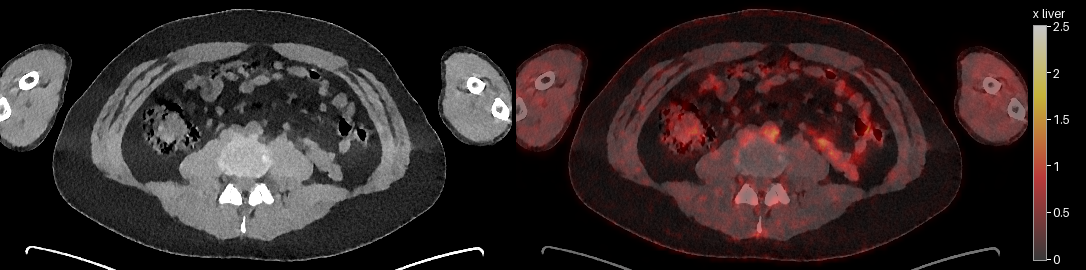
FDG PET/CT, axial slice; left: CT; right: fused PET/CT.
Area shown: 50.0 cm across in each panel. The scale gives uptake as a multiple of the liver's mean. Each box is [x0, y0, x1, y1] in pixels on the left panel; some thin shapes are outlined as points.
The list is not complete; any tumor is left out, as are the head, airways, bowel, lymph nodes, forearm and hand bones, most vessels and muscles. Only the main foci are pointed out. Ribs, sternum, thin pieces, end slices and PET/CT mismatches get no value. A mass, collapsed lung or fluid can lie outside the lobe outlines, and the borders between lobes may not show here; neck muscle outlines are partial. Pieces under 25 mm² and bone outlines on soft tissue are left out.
Abdomen.
| Structure | Location | Uptake |
|---|---|---|
| aorta | [245, 122, 263, 136] | - |
| IVC | [222, 128, 240, 139] | - |
| left paraspinal muscles | [252, 192, 322, 237] | about 0.2 x liver |
| right paraspinal muscles | [169, 195, 239, 236] | about 0.2 x liver |
| left psoas muscle | [272, 138, 310, 180] | about 0.2 x liver |
| right psoas muscle | [183, 141, 219, 185] | about 0.2 x liver |
| vertebrae (parts of two levels) | [219, 183, 232, 204] and [256, 185, 274, 204] and [229, 188, 240, 204] and [250, 189, 261, 204] and [241, 223, 244, 230] | - |